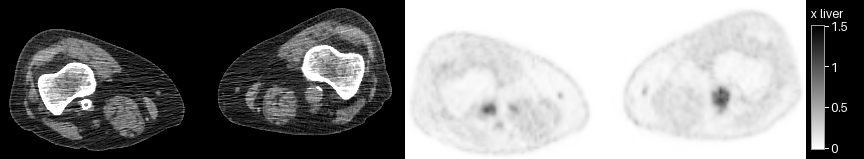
[18F]FDG PET/CT, transverse slice; left: CT; right: PET, darker meaning more uptake.
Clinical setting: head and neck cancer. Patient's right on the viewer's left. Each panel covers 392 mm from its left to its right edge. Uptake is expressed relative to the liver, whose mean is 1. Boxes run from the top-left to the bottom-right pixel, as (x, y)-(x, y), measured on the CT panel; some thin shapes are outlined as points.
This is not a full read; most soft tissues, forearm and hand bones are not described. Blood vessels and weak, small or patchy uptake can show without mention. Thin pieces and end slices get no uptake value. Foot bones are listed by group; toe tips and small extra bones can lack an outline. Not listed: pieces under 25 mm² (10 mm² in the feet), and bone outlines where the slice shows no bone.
Thighs.
The left femur is at (302, 45)-(364, 98), mean uptake 0.1 times the liver's. Right femur (38, 62)-(95, 114): mean uptake 0.1 times the liver's.